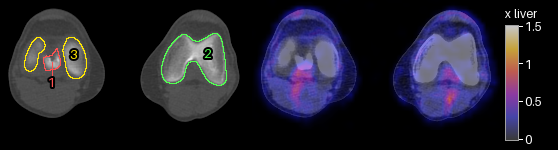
PET/CT with FDG, axial slice (bone window); left: CT; right: fused PET/CT.
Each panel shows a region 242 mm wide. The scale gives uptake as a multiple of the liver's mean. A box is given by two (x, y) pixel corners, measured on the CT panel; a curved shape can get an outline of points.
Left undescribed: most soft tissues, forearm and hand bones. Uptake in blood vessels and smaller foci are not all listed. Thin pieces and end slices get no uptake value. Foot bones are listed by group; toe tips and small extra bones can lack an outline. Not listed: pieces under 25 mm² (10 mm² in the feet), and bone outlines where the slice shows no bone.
Knee region.
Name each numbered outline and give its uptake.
1: right tibia
2: left femur, about 0.1 x liver
3: right femur, about 0.1 x liver